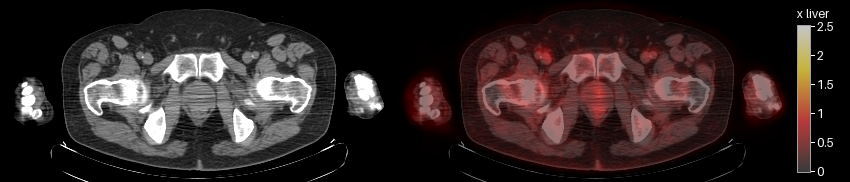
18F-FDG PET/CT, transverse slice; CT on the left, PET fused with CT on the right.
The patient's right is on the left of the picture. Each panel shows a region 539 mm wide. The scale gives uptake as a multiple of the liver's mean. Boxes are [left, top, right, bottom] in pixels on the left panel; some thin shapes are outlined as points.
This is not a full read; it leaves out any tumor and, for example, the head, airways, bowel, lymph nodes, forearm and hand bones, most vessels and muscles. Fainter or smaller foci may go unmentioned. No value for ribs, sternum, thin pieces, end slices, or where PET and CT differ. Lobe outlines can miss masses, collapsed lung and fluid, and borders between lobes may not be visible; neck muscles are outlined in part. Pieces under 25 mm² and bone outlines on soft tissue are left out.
The slice passes through the pelvis.
[{"structure": "left femoral artery", "location": "[252, 52, 258, 58]"}, {"structure": "right femoral artery", "location": "[136, 52, 143, 58]"}, {"structure": "left femoral vein", "location": "[242, 52, 251, 62]"}, {"structure": "right femoral vein", "location": "[143, 53, 152, 63]"}, {"structure": "left gluteus maximus", "location": "outline 296,116 301,118 298,130 263,149 244,155 217,155 215,153 214,149 219,144 245,145 270,126", "uptake": "mean uptake 0.3 times the liver's"}, {"structure": "right gluteus maximus", "location": "outline 89,115 124,125 146,144 153,146 181,144 184,150 177,156 152,155 132,150 98,135 90,125", "uptake": "mean uptake 0.3 times the liver's"}, {"structure": "left iliopsoas", "location": "[257, 55, 277, 72]", "uptake": "mean uptake 0.3 times the liver's"}, {"structure": "right iliopsoas", "location": "[119, 55, 138, 73]", "uptake": "mean uptake 0.3 times the liver's"}, {"structure": "left pubic bone", "location": "[199, 53, 224, 81]", "uptake": "mean uptake 0.4 times the liver's"}, {"structure": "left ischium", "location": "[233, 109, 252, 142]", "uptake": "mean uptake 0.4 times the liver's"}, {"structure": "right pubic bone", "location": "[165, 54, 196, 82]", "uptake": "mean uptake 0.5 times the liver's"}, {"structure": "right ischium", "location": "[145, 109, 164, 142]", "uptake": "mean uptake 0.4 times the liver's"}, {"structure": "left femur", "location": "[256, 76, 311, 112]", "uptake": "mean uptake 0.3 times the liver's"}, {"structure": "right femur", "location": "[84, 79, 147, 114]", "uptake": "mean uptake 0.4 times the liver's"}]